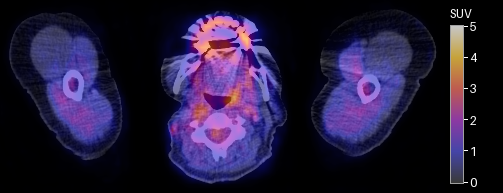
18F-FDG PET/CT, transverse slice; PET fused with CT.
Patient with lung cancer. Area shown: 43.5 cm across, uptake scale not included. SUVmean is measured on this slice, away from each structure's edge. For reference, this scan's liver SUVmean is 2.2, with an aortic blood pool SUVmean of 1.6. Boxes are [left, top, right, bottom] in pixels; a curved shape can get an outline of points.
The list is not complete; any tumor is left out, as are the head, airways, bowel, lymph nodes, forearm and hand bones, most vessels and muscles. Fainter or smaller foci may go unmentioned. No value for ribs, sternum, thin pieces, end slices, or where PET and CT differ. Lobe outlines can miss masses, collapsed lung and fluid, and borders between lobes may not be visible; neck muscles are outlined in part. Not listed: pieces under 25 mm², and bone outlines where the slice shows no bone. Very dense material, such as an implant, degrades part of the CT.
Level of the middle cervical spine.
| Structure | Location | Uptake |
|---|---|---|
| left humerus | [358, 73, 379, 102] | mean SUV 1.6 |
| right humerus | [63, 69, 83, 100] | mean SUV 1.4 |
| cervical vertebra | [190, 113, 243, 159] | mean SUV 1.8 |
A focus of increased uptake lies at the level of the middle of the neck, left of the midline, in front of the spine, at [226, 92, 237, 103]; SUV up to 3.7 here. There is a focus of increased uptake at the level of the middle of the neck, over 4 cm in front of the spine (SUV up to 3.4 here), at [199, 42, 214, 55]. There is a focus of increased uptake at the level of the middle of the neck, over 4 cm in front of the spine, near the midline (SUV up to 3.2 here), at [205, 24, 211, 29].